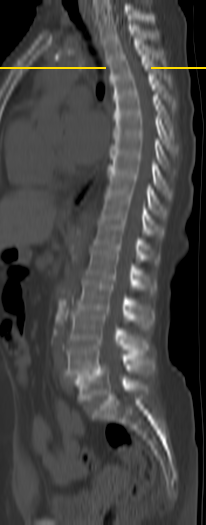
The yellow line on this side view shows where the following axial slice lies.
The line crosses the T4 vertebral body.
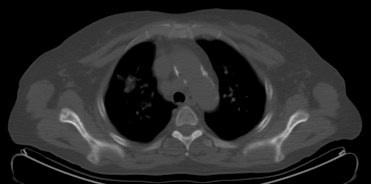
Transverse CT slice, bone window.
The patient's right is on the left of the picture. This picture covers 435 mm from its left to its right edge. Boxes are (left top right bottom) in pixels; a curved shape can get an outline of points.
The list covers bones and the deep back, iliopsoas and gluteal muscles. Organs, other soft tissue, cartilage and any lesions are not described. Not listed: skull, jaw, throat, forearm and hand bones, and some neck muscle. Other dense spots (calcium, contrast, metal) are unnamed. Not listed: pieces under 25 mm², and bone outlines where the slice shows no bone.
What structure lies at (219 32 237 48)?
Left 2nd rib.
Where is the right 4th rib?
At (111 134 128 146).
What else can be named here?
Right 2nd rib: (125 32 147 50)
T4 vertebra: (175 107 197 125) and (172 131 201 148)
Left scapula: outline 298,108 305,109 309,115 305,121 293,128 284,143 284,156 281,159 276,160 276,151 271,145 246,150 250,144 280,130 286,119
Left 5th rib: (214 139 233 147)
Right 3rd rib: (98 99 106 120)
Right deep back muscles: (160 140 183 156)
Left 3rd rib: (265 81 271 99)
Part of T5: (205 141 210 145)
Sternum: (169 24 192 38)
Left deep back muscles: (191 140 214 156)
Right scapula: outline 66,106 83,119 90,131 118,144 123,153 105,148 100,151 96,161 90,160 87,157 88,145 76,128 59,119 61,109
Left 4th rib: (256 114 270 132)
Right 5th rib: (150 143 157 148)